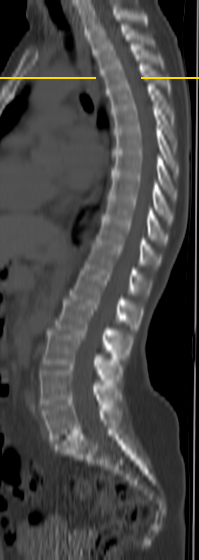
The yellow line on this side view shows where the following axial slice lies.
The slice is at T4.
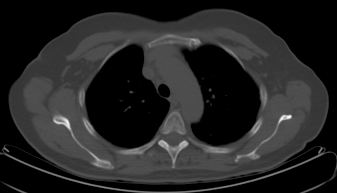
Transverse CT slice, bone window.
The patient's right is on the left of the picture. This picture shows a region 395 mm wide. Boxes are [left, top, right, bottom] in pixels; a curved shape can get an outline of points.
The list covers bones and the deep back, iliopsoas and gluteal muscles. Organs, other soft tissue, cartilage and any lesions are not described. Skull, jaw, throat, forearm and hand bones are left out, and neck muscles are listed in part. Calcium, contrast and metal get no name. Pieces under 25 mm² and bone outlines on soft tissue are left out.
| Structure | Location |
|---|---|
| T4 vertebra | [162, 112, 185, 134] and outline 159,142 166,143 172,147 187,142 187,145 177,153 173,167 170,154 165,148 158,144 |
| left 2nd rib | [221, 45, 243, 67] |
| left 3rd rib | [260, 86, 266, 107] |
| left 4th rib | [249, 118, 261, 136] |
| left 5th rib | [188, 138, 230, 153] |
| right 2nd rib | [100, 45, 124, 67] |
| right 3rd rib | [79, 89, 84, 106] |
| right 4th rib | [83, 118, 95, 136] |
| right 5th rib | [118, 137, 158, 154] |
| sternum | [149, 33, 192, 46] |
| left scapula | outline 283,114 290,114 291,117 279,123 274,134 257,149 257,157 243,156 236,160 237,155 252,151 269,137 274,131 280,116 |
| right scapula | outline 56,111 69,120 76,139 99,158 108,160 112,165 111,168 92,162 91,155 76,142 68,129 53,121 |
| left deep back muscles | [178, 148, 204, 165] |
| right deep back muscles | [144, 150, 169, 165] |